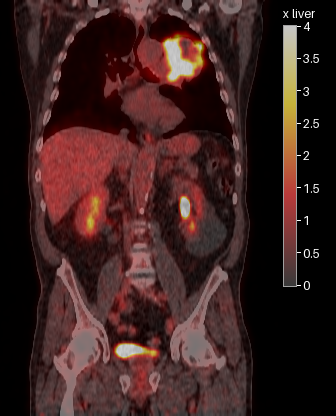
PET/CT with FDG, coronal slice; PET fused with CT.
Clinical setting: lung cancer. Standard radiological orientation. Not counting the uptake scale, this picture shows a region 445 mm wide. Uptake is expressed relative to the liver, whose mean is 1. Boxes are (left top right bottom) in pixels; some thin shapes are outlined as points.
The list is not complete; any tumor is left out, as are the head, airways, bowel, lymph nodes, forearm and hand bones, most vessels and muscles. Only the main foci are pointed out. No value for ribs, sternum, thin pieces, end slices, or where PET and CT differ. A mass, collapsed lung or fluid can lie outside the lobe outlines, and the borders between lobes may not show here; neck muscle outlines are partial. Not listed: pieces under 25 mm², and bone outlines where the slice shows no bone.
The plane lies in the middle of the trunk.
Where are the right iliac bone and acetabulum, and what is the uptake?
Outline 62,263 68,263 70,266 77,293 82,300 83,306 92,318 102,325 109,350 106,362 103,362 103,350 100,346 95,346 89,340 76,340 73,337 77,324 73,297 60,275 56,274; about 0.5 x liver.
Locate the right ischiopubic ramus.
At (120 375 130 393).
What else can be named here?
Bladder: (116 344 159 359); peak above the display maximum of 4 x liver
Right iliac artery: (109 313 113 318) and (118 294 121 299)
Left iliac bone and acetabulum: outline 216,266 219,266 222,272 226,272 227,277 226,281 219,282 207,300 202,322 204,334 202,337 190,337 188,343 185,343 184,346 180,343 178,359 172,359 170,341 175,328 186,322 194,310 197,309; about 0.4 x liver
Right adrenal: (119 169 123 180)
Left adrenal: (159 163 171 177)
Right gluteus medius: (43 285 62 349); about 0.4 x liver
Left gluteus minimus: (207 297 223 343); about 0.3 x liver
Right common iliac vein: (121 278 129 293)
Left gluteus medius: (217 285 237 340); about 0.4 x liver
Left iliac vein: (142 288 154 299)
Stomach with its contents: (158 131 200 155); about 0.8 x liver
IVC: (115 128 130 171) and (124 219 130 246); about 0.7 x liver
Lower lobe of the right lung: (44 81 133 140); about 0.3 x liver
Pulmonary artery: (109 84 125 90) and (155 66 166 74)
Right kidney: (75 185 108 237); about 1.7 x liver
Left humerus: (219 0 240 15); about 0.2 x liver
Left external iliac or femoral vein: (165 325 171 334)
Upper lobe of the left lung: outline 206,50 207,58 209,59 209,62 212,63 215,72 215,80 217,81 217,83 205,83 204,87 201,87 200,90 195,90 194,93 189,93 188,96 185,97 185,99 179,99 178,102 175,102 175,100 172,99 171,96 167,96 166,93 161,93 159,88 162,87 162,84 168,84 168,87 169,88 174,88 175,91 182,91 183,90 183,84 188,84 189,81 193,81 194,78 197,78 198,75 200,74 200,72 204,72 208,65 208,59 206,58 205,55 and (150 16 198 40); about 0.3 x liver
Left clavicle: (183 0 190 8)
Heart muscle: (160 106 182 130)
Right clavicle: (89 0 97 5)
Right iliac vein: (111 316 118 324)
Middle lobe of the right lung: (78 84 110 99)
Left atrium: (125 88 165 124); about 0.7 x liver
Right ribs: (95 9 108 18) and (125 9 128 12) and (76 22 85 27) and (66 38 72 46) and (58 53 65 62) and (54 72 59 80) and (51 91 57 99) and (43 109 50 124) and (37 138 42 152) and (35 169 39 180) and (40 200 44 209)
Left pubis: (149 372 159 390); about 0.5 x liver
Left kidney: outline 174,175 176,178 182,178 183,181 190,181 191,185 198,185 201,193 204,194 204,199 212,206 212,215 205,218 203,224 197,221 195,227 192,227 197,221 198,213 190,199 179,199 176,191 172,190 171,181 and (179 222 188 230)
Left iliopsoas muscle: outline 156,228 161,243 168,255 171,256 174,265 177,266 177,271 182,278 185,300 189,300 192,294 199,290 208,275 208,281 201,299 182,324 175,324 172,321 169,303 161,287 156,259 and (198 372 208 387); about 0.3 x liver
Liver: (40 128 119 224) and (128 144 134 159); mean uptake on this slice 1.1 times the whole liver's mean
Lower lobe of the left lung: (163 84 231 140); about 0.2 x liver
Spleen: (223 160 227 165)
Left iliac artery: (157 291 163 299) and (166 319 171 324)
Left femur: (182 338 224 368); about 0.2 x liver
Upper lobe of the right lung: (60 13 135 83); about 0.3 x liver
Pancreas: (178 160 197 177); about 0.6 x liver
Left ventricle: (164 113 166 118)
Right iliopsoas muscle: (78 256 120 321) and (76 375 83 387); about 0.3 x liver
Left ribs: (169 9 182 18) and (189 25 199 30) and (202 38 209 46) and (209 53 215 62) and (216 72 222 83) and (221 91 228 102) and (227 109 233 121) and (233 134 238 149) and (235 163 240 174) and (233 194 236 199)
Right gluteus minimus: (60 288 74 343); about 0.5 x liver
Aorta: (134 144 154 209) and (149 41 162 58) and (147 41 152 43); about 0.8 x liver
Left scapula: (204 6 207 8)
Right femur: (54 338 99 415); about 0.4 x liver
Vertebrae (parts of five levels): (122 0 155 8) and (131 9 145 18) and (135 244 142 246) and (130 253 153 271) and (133 278 153 287)
Increased uptake in or close to the left kidney lies at (180 197 189 218) and (190 222 193 227); brightest of these: peak above the display maximum of 4 x liver. Increased uptake in or close to the right kidney lies at (87 197 99 230); up to 3.1 x liver.
An area of increased uptake lies in the chest, left of the midline, next to the upper lobe of the left lung, covering (161 34 204 83); peak above the display maximum of 4 x liver.